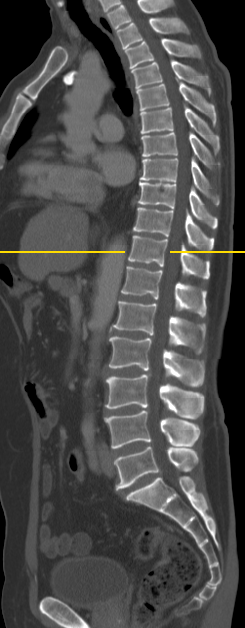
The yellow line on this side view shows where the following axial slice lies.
Level: T11.
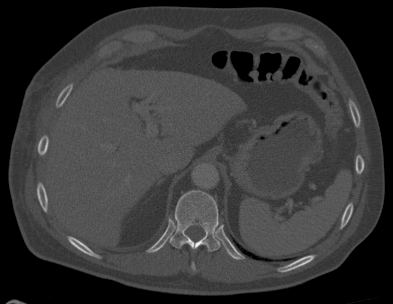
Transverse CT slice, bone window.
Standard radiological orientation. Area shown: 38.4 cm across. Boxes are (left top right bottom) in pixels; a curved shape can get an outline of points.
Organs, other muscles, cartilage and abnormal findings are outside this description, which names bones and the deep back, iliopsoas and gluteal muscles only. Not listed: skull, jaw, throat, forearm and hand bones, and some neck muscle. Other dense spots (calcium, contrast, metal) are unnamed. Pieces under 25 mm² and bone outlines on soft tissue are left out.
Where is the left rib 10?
At (277 256 313 272).
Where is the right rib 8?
At (37 136 47 155).
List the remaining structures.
Right rib 7: (56 84 72 107)
Left paraspinal muscles: (199 253 258 281)
Right rib 10: (68 238 101 258)
T11: (170 190 219 250)
Left rib 9: (341 204 352 229)
Right paraspinal muscles: (123 248 187 272)
Right rib 9: (37 184 47 212)
Left rib 8: (356 156 363 173)
Part of T10: (191 262 195 270)
Left rib 11: outline 221,225 224,234 243,258 234,258 228,254 216,234
Left rib 7: (350 101 360 127)
Right rib 11: (148 219 174 252)